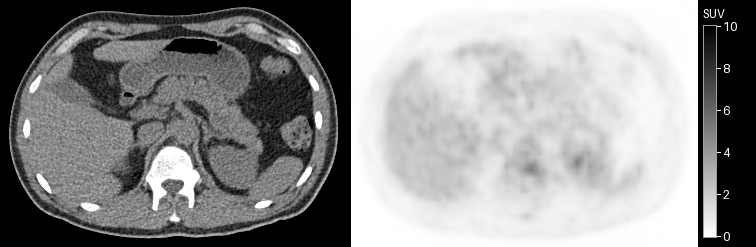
FDG PET/CT, axial view; CT on the left, PET in inverted gray scale on the right.
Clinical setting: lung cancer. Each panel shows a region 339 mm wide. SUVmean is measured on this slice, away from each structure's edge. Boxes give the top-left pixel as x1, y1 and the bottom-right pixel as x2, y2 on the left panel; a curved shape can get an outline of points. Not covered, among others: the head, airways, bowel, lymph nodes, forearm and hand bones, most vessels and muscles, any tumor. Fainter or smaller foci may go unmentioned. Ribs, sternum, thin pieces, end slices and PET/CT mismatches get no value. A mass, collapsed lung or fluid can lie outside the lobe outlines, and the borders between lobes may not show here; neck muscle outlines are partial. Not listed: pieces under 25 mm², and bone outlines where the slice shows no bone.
The slice passes through the abdomen.
[{"structure": "left adrenal gland", "location": "x1=204 y1=125 x2=223 y2=142"}, {"structure": "right adrenal gland", "location": "x1=130 y1=142 x2=147 y2=150"}, {"structure": "gallbladder", "location": "x1=51 y1=79 x2=92 y2=104", "uptake": "SUVmean about 1.9, similar to the liver"}, {"structure": "left kidney", "location": "x1=208 y1=145 x2=258 y2=188", "uptake": "SUVmean about 2.9, above the liver"}, {"structure": "right kidney", "location": "x1=117 y1=162 x2=127 y2=173"}, {"structure": "liver", "location": "x1=31 y1=54 x2=132 y2=201 and x1=93 y1=40 x2=167 y2=61", "uptake": "SUVmean about 2.2"}, {"structure": "pancreas", "location": "outline 167,77 203,79 235,103 258,129 256,136 261,140 260,153 250,150 243,142 224,136 220,123 195,99 174,99 169,104 150,107 157,86", "uptake": "SUVmean about 1.9, similar to the liver"}, {"structure": "spleen", "location": "x1=250 y1=157 x2=303 y2=199", "uptake": "SUVmean about 1.5, below the liver"}, {"structure": "stomach", "location": "x1=119 y1=35 x2=249 y2=99", "uptake": "SUVmean about 1.4, below the liver"}, {"structure": "aorta", "location": "x1=173 y1=120 x2=196 y2=142", "uptake": "SUVmean about 1.9, similar to the liver"}, {"structure": "inferior vena cava", "location": "x1=137 y1=122 x2=163 y2=144", "uptake": "SUVmean about 1.9, similar to the liver"}, {"structure": "portal and splenic vein", "location": "x1=210 y1=115 x2=221 y2=130 and x1=139 y1=106 x2=153 y2=114"}, {"structure": "left deep back muscles", "location": "x1=182 y1=196 x2=247 y2=225", "uptake": "SUVmean about 0.6"}, {"structure": "right deep back muscles", "location": "x1=105 y1=196 x2=169 y2=225", "uptake": "SUVmean about 0.6"}, {"structure": "vertebra", "location": "x1=146 y1=148 x2=197 y2=209", "uptake": "SUVmean about 2.9"}, {"structure": "right ribs", "location": "x1=30 y1=75 x2=39 y2=90 and x1=23 y1=119 x2=29 y2=136 and x1=37 y1=174 x2=50 y2=191 and x1=80 y1=203 x2=96 y2=210"}, {"structure": "left ribs", "location": "x1=290 y1=42 x2=300 y2=51 and x1=310 y1=75 x2=316 y2=88 and x1=316 y1=111 x2=321 y2=127 and x1=297 y1=168 x2=310 y2=185 and x1=256 y1=200 x2=270 y2=207"}]
Increased uptake in or close to the left kidney lies at x1=223 y1=158 x2=229 y2=167; peak SUV 5.0 in this picture.